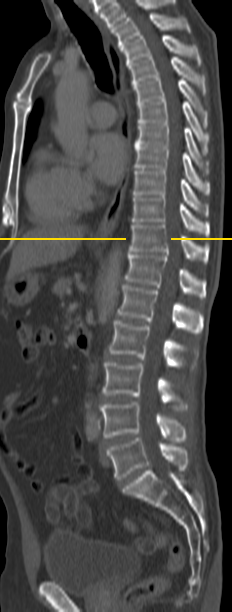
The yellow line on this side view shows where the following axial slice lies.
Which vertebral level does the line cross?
The slice is at T11.
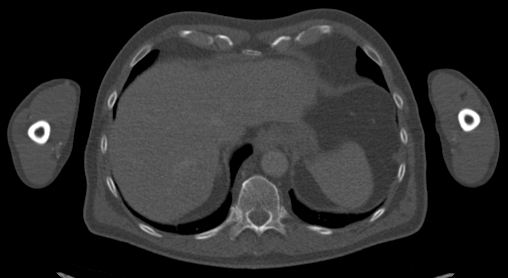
Transverse CT slice, bone window.
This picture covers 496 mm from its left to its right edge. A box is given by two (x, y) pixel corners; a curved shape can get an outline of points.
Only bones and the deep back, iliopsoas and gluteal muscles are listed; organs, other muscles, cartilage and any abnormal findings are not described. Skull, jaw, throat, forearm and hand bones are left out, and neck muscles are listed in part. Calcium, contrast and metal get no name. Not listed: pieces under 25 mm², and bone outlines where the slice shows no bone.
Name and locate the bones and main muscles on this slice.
T11 vertebra: (231, 175)-(285, 237). Left 6th rib: (363, 46)-(380, 65). Left 7th rib: (394, 92)-(402, 107). The left 8th rib is at (400, 128)-(407, 142). Left 9th rib at (398, 161)-(405, 180). Left 10th rib at (371, 208)-(384, 221). Left 11th rib: (308, 226)-(331, 233) and (282, 209)-(286, 217). The right 6th rib is at (131, 45)-(151, 65). Right 7th rib at (107, 91)-(116, 107). The right 8th rib is at (101, 135)-(106, 151). The right 9th rib is at (106, 177)-(116, 196). Right 10th rib at (138, 223)-(160, 236). Right 11th rib: (194, 210)-(236, 239). The left humerus is at (458, 107)-(480, 132). Right humerus at (27, 119)-(50, 144). Left deep back muscles: (263, 229)-(325, 253). Right deep back muscles at (201, 234)-(254, 253).